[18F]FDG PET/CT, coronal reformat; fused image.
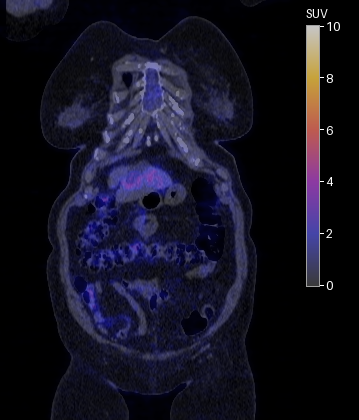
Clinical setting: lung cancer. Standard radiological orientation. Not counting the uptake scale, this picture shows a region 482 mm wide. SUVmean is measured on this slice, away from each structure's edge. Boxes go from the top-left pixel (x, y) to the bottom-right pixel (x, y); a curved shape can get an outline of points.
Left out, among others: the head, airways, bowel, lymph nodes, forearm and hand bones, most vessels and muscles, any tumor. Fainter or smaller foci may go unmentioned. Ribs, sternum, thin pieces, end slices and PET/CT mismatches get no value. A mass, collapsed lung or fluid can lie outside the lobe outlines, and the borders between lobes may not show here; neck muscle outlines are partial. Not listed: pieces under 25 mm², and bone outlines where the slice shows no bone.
The plane lies in the front part of the trunk.
The liver is at (108, 161) to (171, 201), SUVmean 2.0. Stomach (138, 184) to (185, 209): SUVmean 0.4. Sternum: (140, 62) to (164, 117). The right ribs are at (108, 116) to (111, 123) and (103, 131) to (108, 141).